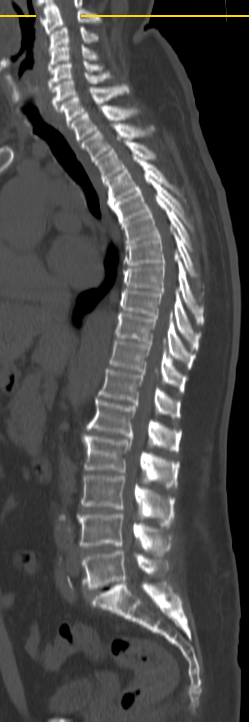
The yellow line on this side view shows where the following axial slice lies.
The line runs through the body of C2.
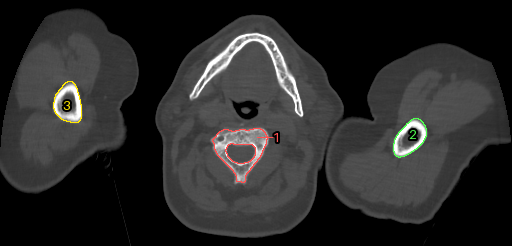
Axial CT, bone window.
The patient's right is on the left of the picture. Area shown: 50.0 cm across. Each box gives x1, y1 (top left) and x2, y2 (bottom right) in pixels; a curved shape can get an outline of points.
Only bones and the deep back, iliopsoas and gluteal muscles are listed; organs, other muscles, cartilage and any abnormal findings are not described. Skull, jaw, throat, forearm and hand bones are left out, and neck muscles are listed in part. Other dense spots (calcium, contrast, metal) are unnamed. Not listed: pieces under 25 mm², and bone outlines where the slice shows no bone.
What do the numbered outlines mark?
1: C2 vertebra
2: left humerus
3: right humerus